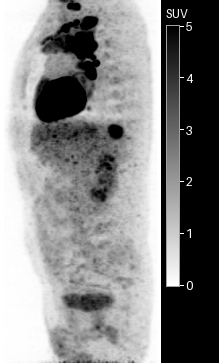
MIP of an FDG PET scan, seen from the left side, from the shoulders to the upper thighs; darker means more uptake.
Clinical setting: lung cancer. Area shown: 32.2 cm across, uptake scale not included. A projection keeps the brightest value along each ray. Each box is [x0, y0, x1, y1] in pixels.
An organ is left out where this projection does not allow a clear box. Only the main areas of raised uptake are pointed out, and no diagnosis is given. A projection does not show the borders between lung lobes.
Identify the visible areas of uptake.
Organs that stand out:
- Heart: [29, 70, 95, 128]; peak above the display maximum of SUV 5
- Bladder: [60, 292, 112, 315]; SUV up to 4.8 here
- Kidney region: [83, 146, 119, 209]; peak above the display maximum of SUV 5
Increased uptake at the level of the chest covers [41, 14, 99, 70] (peak above the display maximum of SUV 5). There is a focus of increased uptake at the level of the chest (peak above the display maximum of SUV 5), at [63, 75, 71, 76]. There is a focus of increased uptake at the level of the chest (peak above the display maximum of SUV 5), at [71, 70, 74, 72]. A focus of increased uptake lies at the level of the chest, at [75, 75, 78, 80]; peak above the display maximum of SUV 5. There is a focus of increased uptake at the level of the chest (peak above the display maximum of SUV 5), at [87, 81, 90, 85]. Focal uptake at the level of the lower neck, at [66, 2, 81, 11]: peak above the display maximum of SUV 5.